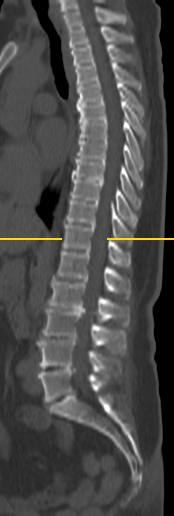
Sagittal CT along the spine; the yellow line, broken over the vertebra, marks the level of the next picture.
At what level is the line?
The slice is at T12.
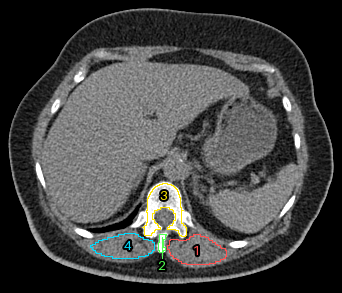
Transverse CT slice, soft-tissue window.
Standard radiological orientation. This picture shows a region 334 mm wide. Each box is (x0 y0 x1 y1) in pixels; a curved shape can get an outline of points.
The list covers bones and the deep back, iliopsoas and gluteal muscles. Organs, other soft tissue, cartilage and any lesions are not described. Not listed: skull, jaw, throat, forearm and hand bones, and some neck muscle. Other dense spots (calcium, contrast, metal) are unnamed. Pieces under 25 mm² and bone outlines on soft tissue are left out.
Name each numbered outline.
1: left paraspinal muscles
2: T11
3: T12
4: right paraspinal muscles
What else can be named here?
Left rib 8: (283 97 289 109)
Left rib 9: (295 134 298 146)
Left rib 10: (281 196 294 215)
Left rib 11: (230 240 248 247)
Left rib 12: (184 213 191 225)
Right rib 8: (75 70 83 81)
Right rib 9: (52 99 58 112)
Right rib 10: (36 162 43 184)
Right rib 11: (75 228 91 236)
Right rib 12: (132 213 144 226)